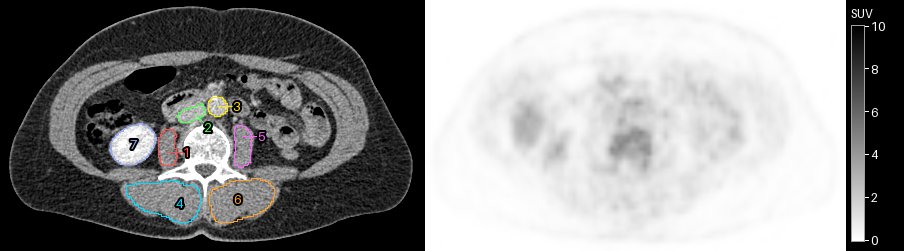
PET/CT with FDG, transverse slice; CT on the left, PET in inverted gray scale on the right.
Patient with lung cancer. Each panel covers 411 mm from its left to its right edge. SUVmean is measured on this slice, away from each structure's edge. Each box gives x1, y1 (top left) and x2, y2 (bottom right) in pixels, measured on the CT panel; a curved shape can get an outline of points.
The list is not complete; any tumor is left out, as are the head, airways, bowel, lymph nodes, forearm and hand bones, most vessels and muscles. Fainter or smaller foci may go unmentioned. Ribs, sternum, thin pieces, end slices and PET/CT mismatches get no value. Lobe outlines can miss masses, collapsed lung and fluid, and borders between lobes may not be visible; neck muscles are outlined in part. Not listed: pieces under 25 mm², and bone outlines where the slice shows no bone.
The slice passes through the abdomen.
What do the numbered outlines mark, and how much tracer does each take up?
1: right psoas muscle, mean SUV 1.1
2: IVC, mean SUV 2.0
3: aorta, mean SUV 2.3
4: right paraspinal muscles, mean SUV 0.9
5: left psoas muscle, mean SUV 1.1
6: left paraspinal muscles, mean SUV 0.9
7: right kidney
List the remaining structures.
Vertebra: outline 203,125 211,125 225,135 228,141 227,165 245,177 209,179 205,196 203,183 196,177 186,179 176,174 162,179 158,177 184,164 184,140 195,128; mean SUV 3.4